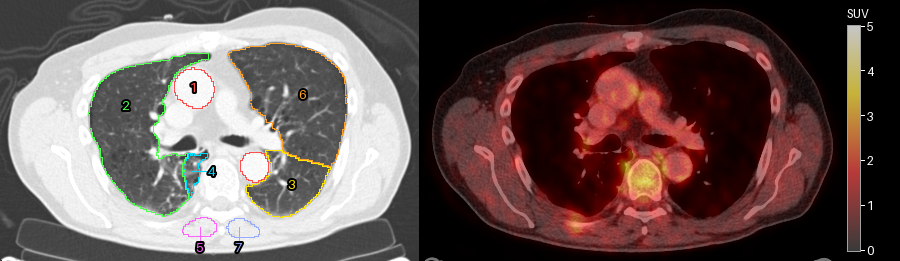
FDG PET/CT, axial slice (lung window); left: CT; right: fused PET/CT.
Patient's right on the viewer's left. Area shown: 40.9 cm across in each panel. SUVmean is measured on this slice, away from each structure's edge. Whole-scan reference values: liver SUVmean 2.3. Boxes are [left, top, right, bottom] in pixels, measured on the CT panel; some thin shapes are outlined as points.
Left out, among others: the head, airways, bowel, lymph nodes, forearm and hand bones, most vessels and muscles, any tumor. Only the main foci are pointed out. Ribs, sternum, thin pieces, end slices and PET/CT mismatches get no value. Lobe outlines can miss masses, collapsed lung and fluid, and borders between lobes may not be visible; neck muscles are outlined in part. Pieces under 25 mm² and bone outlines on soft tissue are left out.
Thoracic level.
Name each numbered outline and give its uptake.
1: aorta, SUVmean about 1.7, below the liver
2: right upper lobe, SUVmean about 0.5, well below the liver
3: left lower lobe, SUVmean about 0.5, well below the liver
4: right lower lobe
5: right deep back muscles, SUVmean about 1.0
6: left upper lobe, SUVmean about 0.4, well below the liver
7: left deep back muscles, SUVmean about 1.0
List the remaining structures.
Pulmonary artery: outline 223,89 233,93 236,111 249,123 276,136 278,146 252,142 220,117 215,100; SUVmean about 1.7, below the liver
Left scapula: outline 370,148 375,150 377,155 358,173 350,198 323,218 322,216 329,208 340,204 348,197 352,190 352,179 364,163 366,153
Right scapula: outline 52,146 62,147 69,153 72,177 80,194 91,208 105,217 110,225 108,227 104,220 80,199 70,181 67,162 52,150
Sternum: [197, 32, 220, 49]
Vertebrae (parts of two levels): [205, 160, 238, 200] and [202, 207, 242, 220] and [219, 226, 224, 234]; SUVmean about 2.9
Right ribs: [83, 76, 99, 92] and [78, 100, 87, 115] and [80, 127, 90, 143] and [92, 158, 108, 192] and [151, 223, 170, 227]
Left ribs: [303, 41, 324, 51] and [334, 53, 347, 69] and [348, 90, 356, 114] and [334, 140, 347, 185]
A focus of increased uptake lies in the chest, right of the midline, next to the right lower lobe and the spine, at [201, 163, 205, 171]; peak SUV 3.5 in this picture. At the edge of a vertebra, degenerative change or muscle can take up FDG; infection, inflammation or a tumor can look the same.